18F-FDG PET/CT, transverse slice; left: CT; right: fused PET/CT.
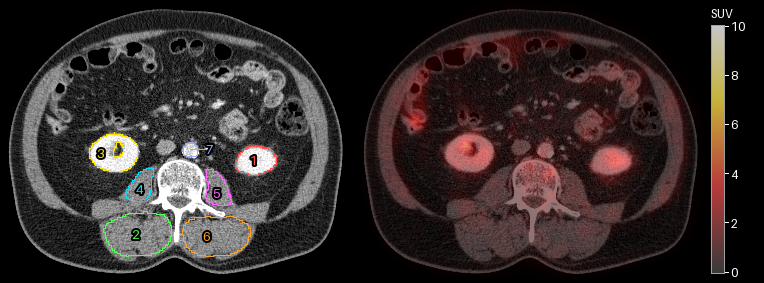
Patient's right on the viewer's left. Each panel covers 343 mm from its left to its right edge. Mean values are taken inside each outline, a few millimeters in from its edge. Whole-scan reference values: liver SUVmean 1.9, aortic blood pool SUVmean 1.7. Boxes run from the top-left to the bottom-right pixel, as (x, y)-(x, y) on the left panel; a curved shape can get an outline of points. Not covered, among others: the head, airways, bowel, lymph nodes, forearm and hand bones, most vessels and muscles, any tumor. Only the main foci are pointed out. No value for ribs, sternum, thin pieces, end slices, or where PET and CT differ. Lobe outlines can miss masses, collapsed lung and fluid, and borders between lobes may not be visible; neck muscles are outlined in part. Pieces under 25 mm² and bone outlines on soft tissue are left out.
The slice passes through the abdomen.
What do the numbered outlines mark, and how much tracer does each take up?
1: left kidney, mean SUV 2.8, above the liver
2: right paraspinal muscles, mean SUV 0.6
3: right kidney, mean SUV 2.6, above the liver
4: right psoas muscle, mean SUV 0.8
5: left psoas muscle, mean SUV 1.0
6: left paraspinal muscles, mean SUV 0.6
7: aorta
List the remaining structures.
IVC: (157, 140)-(174, 155)
Vertebra: outline (172, 160) (185, 160) (201, 169) (199, 198) (215, 211) (224, 213) (220, 216) (205, 208) (195, 207) (193, 212) (186, 208) (179, 217) (177, 241) (174, 239) (174, 211) (163, 208) (159, 202) (152, 202) (160, 195) (158, 171); mean SUV 1.7
Increased uptake in or close to the right kidney lies at (108, 142)-(113, 149); SUV up to 4.7 here.